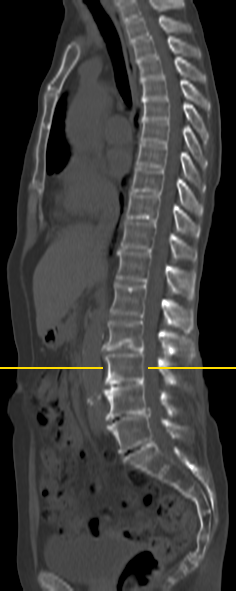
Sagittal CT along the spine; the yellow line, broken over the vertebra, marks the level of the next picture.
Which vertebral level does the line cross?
The slice is at L3.
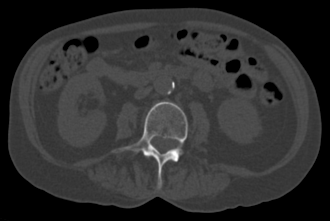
CT, axial slice, bone window.
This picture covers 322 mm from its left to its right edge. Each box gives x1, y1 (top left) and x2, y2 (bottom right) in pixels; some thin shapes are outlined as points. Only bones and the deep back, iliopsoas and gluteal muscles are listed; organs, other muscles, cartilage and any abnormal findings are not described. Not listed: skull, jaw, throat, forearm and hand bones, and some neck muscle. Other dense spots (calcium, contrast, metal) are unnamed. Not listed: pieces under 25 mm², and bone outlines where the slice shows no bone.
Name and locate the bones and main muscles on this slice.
| Structure | Location |
|---|---|
| L3 vertebra | outline 162,102 172,103 184,112 187,134 183,142 161,136 149,140 159,154 173,149 180,152 177,160 167,160 161,166 158,188 158,163 154,157 145,156 140,150 112,151 137,143 144,131 145,117 156,103 |
| left deep back muscles | x1=166 y1=163 x2=225 y2=199 |
| right deep back muscles | x1=92 y1=158 x2=154 y2=197 |
| left psoas | x1=191 y1=104 x2=208 y2=142 |
| right psoas | x1=117 y1=103 x2=136 y2=135 |